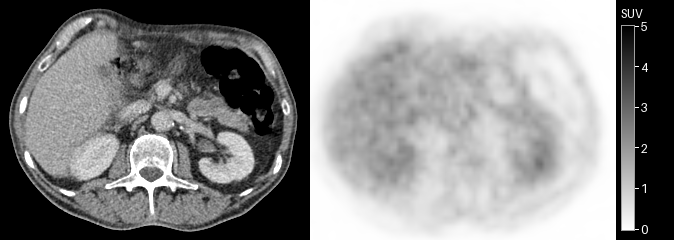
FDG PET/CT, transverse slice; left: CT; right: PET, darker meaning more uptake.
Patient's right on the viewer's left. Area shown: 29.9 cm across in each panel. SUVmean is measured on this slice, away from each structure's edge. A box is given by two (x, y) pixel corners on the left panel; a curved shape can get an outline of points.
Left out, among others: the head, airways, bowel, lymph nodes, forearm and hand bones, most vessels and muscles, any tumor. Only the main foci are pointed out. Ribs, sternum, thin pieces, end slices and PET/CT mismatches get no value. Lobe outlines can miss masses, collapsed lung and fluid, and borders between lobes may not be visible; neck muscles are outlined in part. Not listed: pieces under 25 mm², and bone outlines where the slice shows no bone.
Abdomen.
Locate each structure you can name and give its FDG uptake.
On this slice:
Gallbladder: (96, 64)-(114, 81)
Left kidney: (198, 131)-(254, 183); mean SUV 1.9
Right kidney: (70, 133)-(119, 180); mean SUV 1.9
Liver: (26, 31)-(117, 177); mean SUV 1.8
Aorta: (150, 111)-(172, 130); mean SUV 1.5
IVC: (127, 101)-(149, 115); mean SUV 1.6
Portal or splenic vein: (156, 82)-(169, 94)
Left paraspinal muscles: (156, 190)-(223, 221); mean SUV 0.8
Right paraspinal muscles: (81, 192)-(148, 221); mean SUV 0.8
Left psoas muscle: (178, 145)-(189, 175)
Right psoas muscle: (112, 147)-(125, 175)
Vertebra: outline (146, 135) (160, 136) (168, 141) (172, 151) (171, 174) (197, 187) (176, 186) (174, 191) (168, 184) (153, 187) (152, 212) (149, 192) (142, 184) (135, 184) (129, 191) (123, 184) (106, 187) (130, 174) (130, 150) (136, 139); mean SUV 1.2
Right ribs: (38, 56)-(49, 70) and (19, 98)-(26, 112) and (24, 151)-(32, 166) and (61, 190)-(74, 195)
Left ribs: (281, 99)-(288, 114) and (273, 156)-(280, 172) and (241, 188)-(252, 195)